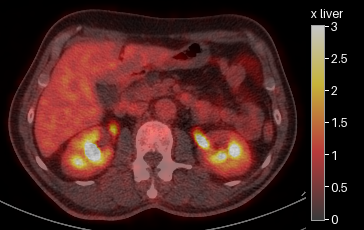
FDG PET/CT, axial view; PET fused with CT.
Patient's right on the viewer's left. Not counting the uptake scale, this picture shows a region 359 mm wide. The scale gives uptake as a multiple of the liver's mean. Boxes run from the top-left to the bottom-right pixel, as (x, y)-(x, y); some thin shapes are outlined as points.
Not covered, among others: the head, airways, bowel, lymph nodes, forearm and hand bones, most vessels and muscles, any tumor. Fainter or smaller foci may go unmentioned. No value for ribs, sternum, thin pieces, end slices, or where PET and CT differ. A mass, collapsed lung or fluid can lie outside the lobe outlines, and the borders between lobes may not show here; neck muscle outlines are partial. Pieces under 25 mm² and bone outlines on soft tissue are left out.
The slice passes through the abdomen.
Gallbladder: (98, 86)-(116, 103). Left kidney (196, 130)-(250, 175): mean uptake 1.7 times the liver's. Right kidney, (62, 126)-(112, 176), mean uptake 1.8 times the liver's. Liver (35, 39)-(172, 156): here 1.0 times the whole liver's mean. Pancreas (128, 76)-(166, 99): mean uptake 0.6 times the liver's. Stomach, (154, 42)-(209, 69), mean uptake 0.4 times the liver's. Aorta, (155, 98)-(176, 119), mean uptake 0.9 times the liver's. Inferior vena cava at (128, 102)-(147, 115). The left deep back muscles are at (160, 171)-(221, 203), mean uptake 0.3 times the liver's. Right deep back muscles (72, 174)-(145, 206): mean uptake 0.3 times the liver's. Left psoas, (175, 131)-(190, 159), mean uptake 0.2 times the liver's. Right psoas, (117, 131)-(131, 162), mean uptake 0.3 times the liver's. Vertebrae (parts of two levels), (133, 121)-(190, 181) and (142, 169)-(147, 178) and (159, 170)-(163, 177) and (148, 186)-(156, 197), mean uptake 0.8 times the liver's. Right ribs at (38, 81)-(44, 86) and (28, 109)-(33, 122) and (36, 157)-(46, 169) and (77, 181)-(93, 185). The left ribs are at (267, 86)-(274, 90) and (274, 110)-(280, 123) and (262, 156)-(270, 167) and (225, 181)-(238, 185).
Increased uptake in or close to the left kidney lies at (195, 133)-(208, 148), (212, 151)-(226, 161) and (228, 142)-(241, 158); brightest of these: peak above 3 times the liver's mean, the top of the scale. On PET there is increased uptake at (72, 156)-(85, 167), (82, 134)-(102, 163) and (111, 127)-(115, 132), in or next to the right kidney (highest among them: peak above 3 times the liver's mean, the top of the scale).